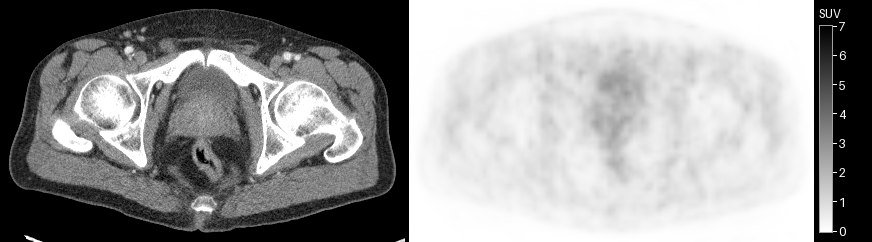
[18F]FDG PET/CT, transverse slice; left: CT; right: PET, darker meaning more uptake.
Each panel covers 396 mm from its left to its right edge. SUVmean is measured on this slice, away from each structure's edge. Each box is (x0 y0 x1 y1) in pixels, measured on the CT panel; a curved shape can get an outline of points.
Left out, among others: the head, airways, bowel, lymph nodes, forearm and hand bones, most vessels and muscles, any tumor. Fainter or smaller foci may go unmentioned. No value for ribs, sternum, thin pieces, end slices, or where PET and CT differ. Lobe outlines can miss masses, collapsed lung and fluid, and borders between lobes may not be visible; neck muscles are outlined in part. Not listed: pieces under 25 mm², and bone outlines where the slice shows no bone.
Pelvic level.
Anatomy and uptake:
- Urinary bladder: (177 64 236 108); peak SUV 2.9 in this picture
- Left femoral artery: (283 52 292 60)
- Right femoral artery: (125 46 133 54)
- Left femoral vein: (269 55 282 68)
- Right femoral vein: (132 51 145 64)
- Left gluteus maximus: (225 155 375 214); SUVmean 0.6
- Right gluteus maximus: outline 40,146 66,157 104,163 161,183 175,194 178,205 175,210 160,210 107,188 60,181 40,174 32,167 32,155; SUVmean 0.6
- Right gluteus medius: (40 101 55 140)
- Left iliopsoas: (293 57 325 79); SUVmean 0.9
- Right iliopsoas: (91 49 124 68); SUVmean 0.8
- Left hip bone: outline 217,49 232,52 251,71 269,80 281,81 281,88 268,101 268,114 276,125 278,121 283,128 304,140 262,173 256,173 263,147 259,89 253,84 239,85 218,68 208,65 209,52; SUVmean 1.0
- Right hip bone: outline 193,49 201,52 201,62 188,65 172,82 157,85 150,95 142,129 145,164 140,167 100,132 110,131 139,114 142,103 126,75 152,71; SUVmean 0.9
- Coccyx or lowest sacrum: (194 195 210 210)
- Left femur: (274 81 362 161); SUVmean 0.5
- Right femur: (74 74 135 130) and (53 119 91 151); SUVmean 0.5